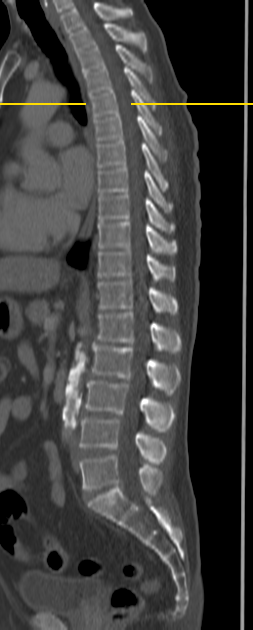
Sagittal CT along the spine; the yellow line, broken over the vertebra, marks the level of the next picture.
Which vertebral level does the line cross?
Level: T5.
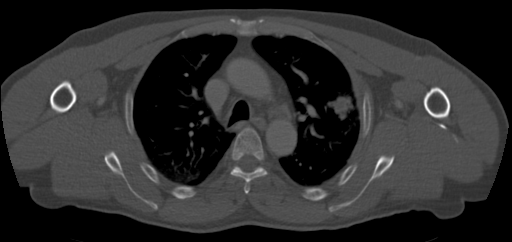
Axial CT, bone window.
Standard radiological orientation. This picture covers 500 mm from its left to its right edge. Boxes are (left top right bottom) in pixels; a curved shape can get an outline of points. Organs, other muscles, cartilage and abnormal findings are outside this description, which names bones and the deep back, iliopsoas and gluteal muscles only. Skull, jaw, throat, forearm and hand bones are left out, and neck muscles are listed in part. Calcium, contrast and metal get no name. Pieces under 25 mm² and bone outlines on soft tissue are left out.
The part of T4 is at (244 184 250 192). The T5 vertebra is at (232 128 262 160) and (231 168 267 181). Left rib 2: (314 36 331 50). The left rib 3 is at (361 96 370 135). Left rib 4: (338 165 356 184). Left rib 5 at (303 188 325 200). Right rib 3: (126 94 133 133). Right rib 4 at (141 164 159 183). Right rib 5 at (174 187 194 198). The sternum is at (231 20 261 34). Left humerus: (423 86 450 119). Right humerus: (50 80 76 112). The left scapula is at outline 383,154 393,156 390,166 379,177 373,179 349,205 331,210 331,206 349,201 361,191. Right scapula at outline 111,150 117,156 123,174 130,187 143,199 155,203 155,208 137,197 130,190 126,181 109,168 105,161 105,154. The left paraspinal muscles are at (252 179 283 206). The right paraspinal muscles are at (212 178 242 206).